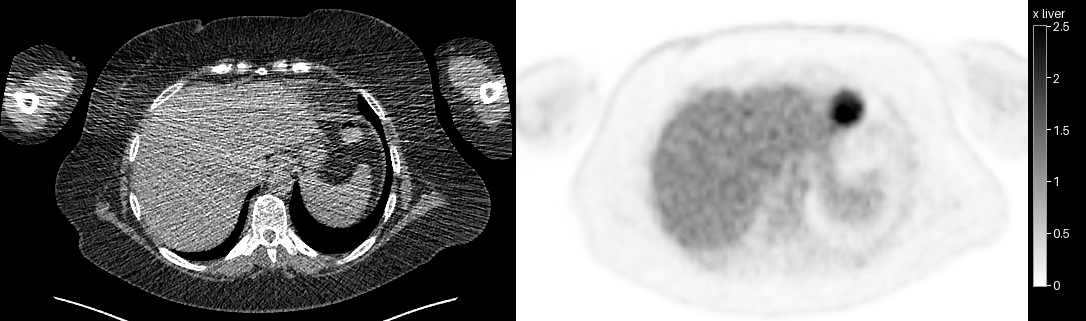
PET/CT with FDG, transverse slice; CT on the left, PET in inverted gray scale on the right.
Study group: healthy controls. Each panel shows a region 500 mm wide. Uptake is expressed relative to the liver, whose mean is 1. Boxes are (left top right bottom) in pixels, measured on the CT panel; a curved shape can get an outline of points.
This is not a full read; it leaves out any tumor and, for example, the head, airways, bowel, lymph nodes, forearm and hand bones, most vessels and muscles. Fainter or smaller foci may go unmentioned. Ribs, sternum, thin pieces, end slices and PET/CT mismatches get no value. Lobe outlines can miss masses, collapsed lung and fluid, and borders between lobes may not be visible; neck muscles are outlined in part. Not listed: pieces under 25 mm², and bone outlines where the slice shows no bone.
Lower chest and upper abdomen.
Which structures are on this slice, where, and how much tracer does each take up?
Liver (135 83 311 249): mean uptake on this slice 1.1 times the whole liver's mean. Lower lobe of the left lung, outline 376,129 383,129 392,167 389,196 380,219 366,239 349,251 313,249 302,239 290,212 296,172 304,202 318,220 328,226 357,223 373,208 384,185 385,154, about 0.2 x liver. The lower lobe of the right lung is at outline 256,186 260,186 249,197 240,234 226,254 217,259 195,260 175,252 200,252 225,240 238,220 245,197. Upper lobe of the left lung at (358 97 381 128). Spleen, (304 164 369 223), about 0.7 x liver. The stomach with its contents is at (302 135 324 163). Aorta, (269 172 294 194), about 0.8 x liver. IVC: (244 169 255 179). Left paraspinal muscles, (277 250 317 272), about 0.3 x liver. Right paraspinal muscles, (224 250 268 274), about 0.2 x liver. The left humerus is at (479 82 502 103), about 0.3 x liver. The right humerus is at (14 91 38 113), about 0.3 x liver. The sternum is at (257 68 265 73). Vertebrae (parts of two levels) (243 195 296 255) and (268 250 275 261): about 0.7 x liver. Right ribs at (152 84 182 106) and (131 136 139 160) and (129 193 139 218) and (226 233 250 260) and (158 247 205 269). The left ribs are at (361 92 384 115) and (391 145 400 171) and (385 193 396 218) and (288 230 317 255) and (338 236 376 263).